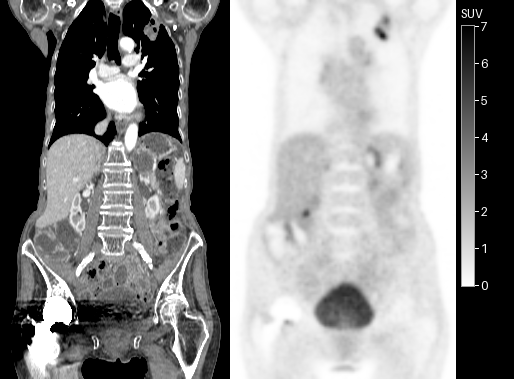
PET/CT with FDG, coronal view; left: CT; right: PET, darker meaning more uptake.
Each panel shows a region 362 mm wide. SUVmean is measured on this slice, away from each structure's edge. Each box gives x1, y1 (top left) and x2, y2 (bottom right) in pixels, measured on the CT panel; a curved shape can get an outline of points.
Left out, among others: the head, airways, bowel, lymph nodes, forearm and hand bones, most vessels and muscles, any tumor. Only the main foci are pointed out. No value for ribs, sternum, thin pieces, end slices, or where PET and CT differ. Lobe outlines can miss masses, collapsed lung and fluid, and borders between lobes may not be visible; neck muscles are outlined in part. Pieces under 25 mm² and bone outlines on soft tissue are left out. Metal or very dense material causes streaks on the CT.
The plane lies in the middle of the trunk.
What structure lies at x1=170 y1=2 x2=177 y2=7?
Left scapula.
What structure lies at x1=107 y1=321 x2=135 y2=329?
Urinary bladder, peak SUV 4.9 in this picture.
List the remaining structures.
Right gluteus medius: x1=22 y1=257 x2=32 y2=299; SUVmean about 0.7
Right upper lobe: x1=55 y1=0 x2=105 y2=76; SUVmean about 0.4
Left gluteus medius: x1=193 y1=248 x2=205 y2=309; SUVmean about 0.7
Stomach: x1=137 y1=133 x2=171 y2=170; SUVmean about 1.8
Aorta: x1=125 y1=124 x2=136 y2=151 and x1=120 y1=38 x2=133 y2=50; SUVmean about 1.6
Left clavicle: x1=153 y1=0 x2=161 y2=5
Right inferior pubic (ischiopubic) ramus: x1=93 y1=338 x2=98 y2=348
Left iliac vein: x1=123 y1=242 x2=134 y2=252
Liver: x1=36 y1=135 x2=95 y2=226; SUVmean about 1.8
Right iliac vein: x1=92 y1=242 x2=101 y2=250
Right atrium: x1=106 y1=113 x2=108 y2=117
Right femur: x1=29 y1=298 x2=71 y2=374; SUVmean about 0.3
Left psoas: x1=133 y1=188 x2=154 y2=256 and x1=133 y1=178 x2=135 y2=181; SUVmean about 1.0
Right middle lobe: x1=54 y1=75 x2=94 y2=100; SUVmean about 0.3
Vertebrae (parts of 7 levels): x1=108 y1=2 x2=119 y2=7 and x1=112 y1=143 x2=119 y2=145 and x1=104 y1=148 x2=129 y2=164 and x1=103 y1=169 x2=131 y2=187 and x1=100 y1=191 x2=132 y2=207 and x1=98 y1=212 x2=132 y2=232 and x1=99 y1=233 x2=130 y2=254; SUVmean about 1.0
Right scapula: x1=53 y1=4 x2=59 y2=10
Spleen: x1=174 y1=159 x2=185 y2=187; SUVmean about 1.6
Right clavicle: x1=67 y1=0 x2=74 y2=7
Right ribs: x1=74 y1=4 x2=84 y2=18 and x1=61 y1=30 x2=66 y2=38 and x1=55 y1=53 x2=58 y2=59 and x1=52 y1=68 x2=55 y2=74 and x1=50 y1=86 x2=54 y2=93 and x1=51 y1=101 x2=54 y2=112 and x1=50 y1=120 x2=55 y2=130 and x1=45 y1=137 x2=49 y2=145 and x1=43 y1=159 x2=45 y2=166 and x1=43 y1=180 x2=44 y2=187
Left iliopsoas: outline 184,242 185,249 178,262 166,274 164,279 157,279 155,268 171,257; SUVmean about 1.1
Left femur: x1=159 y1=298 x2=207 y2=378; SUVmean about 0.4
Right iliopsoas: outline 97,186 100,193 100,202 97,208 98,217 93,237 86,254 75,265 70,279 66,282 45,264 43,255 50,259 56,259 61,263 74,262 79,240 86,226 90,201; SUVmean about 1.1
Right iliac artery: outline 90,251 93,251 91,260 89,260 81,268 78,275 76,275 76,268
Right gluteus minimus: x1=31 y1=263 x2=44 y2=297; SUVmean about 0.6
Right external iliac vein: x1=73 y1=278 x2=78 y2=286
Right humerus: x1=20 y1=0 x2=47 y2=20; SUVmean about 0.4
Pancreas: x1=151 y1=176 x2=154 y2=187
Left humerus: x1=181 y1=0 x2=210 y2=20; SUVmean about 0.3
Left atrium: x1=101 y1=75 x2=136 y2=113; SUVmean about 1.5
Right adrenal gland: x1=94 y1=163 x2=99 y2=175
Left kidney: x1=145 y1=195 x2=158 y2=217; SUVmean about 2.0
Left external iliac vein: x1=151 y1=278 x2=155 y2=288
Left ribs: x1=144 y1=2 x2=155 y2=14 and x1=166 y1=28 x2=169 y2=35 and x1=175 y1=45 x2=178 y2=53 and x1=177 y1=60 x2=181 y2=67 and x1=179 y1=75 x2=182 y2=83 and x1=178 y1=90 x2=181 y2=98 and x1=177 y1=107 x2=180 y2=117 and x1=178 y1=129 x2=183 y2=140 and x1=184 y1=154 x2=187 y2=162 and x1=184 y1=180 x2=185 y2=187
Left lower lobe: x1=139 y1=81 x2=180 y2=142; SUVmean about 0.4
Left upper lobe: x1=123 y1=0 x2=178 y2=97; SUVmean about 0.4
Left gluteus minimus: x1=183 y1=259 x2=196 y2=310; SUVmean about 0.9
Right lower lobe: x1=48 y1=94 x2=103 y2=147 and x1=97 y1=122 x2=115 y2=143; SUVmean about 0.4
Left inferior pubic (ischiopubic) ramus: x1=133 y1=336 x2=139 y2=348
Pulmonary artery: x1=98 y1=66 x2=119 y2=78 and x1=123 y1=54 x2=136 y2=67; SUVmean about 1.6
Left ilium and acetabulum: outline 192,231 201,238 201,245 191,251 183,268 181,292 187,305 179,301 169,301 159,312 157,311 157,322 153,322 156,296 163,281 179,262 188,245; SUVmean about 0.7
Right kidney: x1=69 y1=193 x2=84 y2=230; SUVmean about 2.5
Left iliac artery: outline 132,242 138,242 142,246 150,257 152,269 150,269 146,261 142,258 139,251 133,247
Right hip bone: outline 26,240 30,240 42,262 64,281 73,296 75,305 70,308 72,313 70,318 73,319 73,322 71,320 66,324 64,313 61,310 43,309 47,295 45,278 31,257 22,252 22,246; SUVmean about 0.6
Inferior vena cava: x1=94 y1=114 x2=110 y2=134 and x1=94 y1=143 x2=102 y2=160
On PET there is increased uptake at x1=87 y1=296 x2=141 y2=325, in or next to the urinary bladder (peak SUV 5.6 in this picture). Increased uptake in or close to the right kidney lies at x1=73 y1=210 x2=77 y2=215; peak SUV 4.7 in this picture.
There is a focus of increased uptake in the left lung field, in or next to the left upper lobe (peak SUV 6.2 in this picture), at x1=144 y1=26 x2=157 y2=40. Focal uptake in the chest, left of the midline, at x1=151 y1=17 x2=158 y2=25: peak SUV 3.8 in this picture.
There is increased uptake at x1=92 y1=283 x2=132 y2=301 (peak SUV 5.7 in this picture).